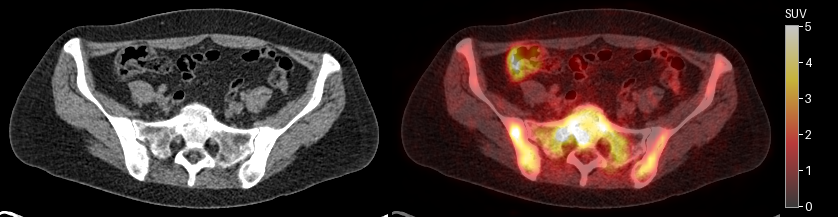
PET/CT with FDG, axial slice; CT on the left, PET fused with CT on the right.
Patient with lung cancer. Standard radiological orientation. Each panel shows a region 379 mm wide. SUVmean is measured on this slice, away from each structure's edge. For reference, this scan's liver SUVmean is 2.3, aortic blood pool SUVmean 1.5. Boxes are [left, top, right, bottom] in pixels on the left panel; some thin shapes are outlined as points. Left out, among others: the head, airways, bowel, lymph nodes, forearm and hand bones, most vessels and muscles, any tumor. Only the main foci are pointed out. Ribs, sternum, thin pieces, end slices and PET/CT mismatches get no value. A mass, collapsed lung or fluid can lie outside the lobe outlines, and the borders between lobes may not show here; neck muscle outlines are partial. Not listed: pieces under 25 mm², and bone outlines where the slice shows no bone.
The slice passes through the pelvis.
| Structure | Location | Uptake |
|---|---|---|
| left iliac artery | [240, 92, 245, 99] | - |
| right iliac artery | [157, 85, 165, 93] | - |
| left iliac vein | [229, 102, 244, 113] | - |
| right iliac vein | [156, 92, 165, 105] | - |
| left paraspinal muscles | [197, 169, 233, 188] | mean SUV 1.2 |
| right paraspinal muscles | [152, 163, 187, 185] | mean SUV 1.3 |
| left gluteus maximus | [276, 162, 290, 170] | - |
| right gluteus maximus | outline 83,139 93,140 107,149 121,162 121,167 92,153 83,144 | mean SUV 0.6 |
| left gluteus medius | outline 334,83 342,94 341,110 335,121 318,139 297,150 287,161 271,164 269,157 280,137 321,108 | mean SUV 0.7 |
| right gluteus medius | outline 55,79 64,80 67,87 113,129 121,145 121,155 57,113 52,98 | mean SUV 0.7 |
| right gluteus minimus | [66, 59, 76, 90] | - |
| left iliacus muscle | outline 313,69 316,69 316,84 310,101 285,121 268,124 266,119 271,114 305,88 | mean SUV 0.8 |
| left psoas muscle | [245, 86, 270, 110] | mean SUV 0.9 |
| right iliacus muscle | outline 88,76 93,80 95,88 127,106 131,115 117,115 106,108 89,87 | - |
| right psoas muscle | [129, 80, 155, 102] | mean SUV 0.9 |
| left iliac bone | outline 325,54 332,56 339,67 325,77 318,104 276,137 265,159 261,178 250,187 243,187 240,168 254,153 260,128 281,128 311,101 | mean SUV 2.4 |
| right iliac bone | outline 71,39 79,40 85,81 94,98 112,116 133,120 131,125 136,142 144,148 147,156 144,178 129,173 114,126 99,106 80,90 74,57 65,50 65,43 | mean SUV 3.2 |
| sacrum | [132, 103, 258, 184] | mean SUV 2.7 away from the focus |
A focus of increased uptake lies in the sacrum, at [162, 113, 198, 144]; peak above the display maximum of SUV 5.
There is also increased uptake at [118, 52, 128, 72] (peak above the display maximum of SUV 5), outside the named organs.